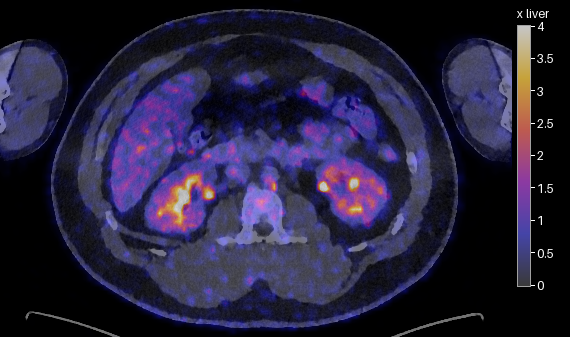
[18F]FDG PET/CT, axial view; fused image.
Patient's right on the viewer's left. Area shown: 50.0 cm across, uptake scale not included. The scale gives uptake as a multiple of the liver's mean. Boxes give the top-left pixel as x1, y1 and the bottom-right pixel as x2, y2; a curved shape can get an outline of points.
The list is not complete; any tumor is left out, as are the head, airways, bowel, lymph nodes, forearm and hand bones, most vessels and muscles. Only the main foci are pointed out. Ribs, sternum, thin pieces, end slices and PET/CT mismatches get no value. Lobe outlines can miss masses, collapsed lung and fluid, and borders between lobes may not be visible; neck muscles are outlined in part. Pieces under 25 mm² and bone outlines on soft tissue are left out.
Abdomen.
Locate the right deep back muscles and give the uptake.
At x1=157 y1=247 x2=257 y2=303; mean uptake 0.2 times the liver's.
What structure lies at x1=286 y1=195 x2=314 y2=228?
Left psoas, mean uptake 0.3 times the liver's.
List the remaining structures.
Right ribs: x1=106 y1=212 x2=116 y2=228 and x1=151 y1=249 x2=165 y2=255
Pancreas: x1=226 y1=135 x2=266 y2=160; mean uptake 0.7 times the liver's
Aorta: x1=262 y1=166 x2=278 y2=183; mean uptake 1.0 times the liver's
Left deep back muscles: x1=268 y1=243 x2=348 y2=300; mean uptake 0.2 times the liver's
Right kidney: x1=144 y1=161 x2=215 y2=233; mean uptake 1.7 times the liver's
Left ribs: x1=406 y1=152 x2=416 y2=172 and x1=392 y1=213 x2=402 y2=232 and x1=349 y1=243 x2=367 y2=251
Inferior vena cava: x1=226 y1=165 x2=248 y2=179; mean uptake 1.1 times the liver's
Right psoas: x1=209 y1=198 x2=237 y2=231; mean uptake 0.2 times the liver's
Vertebra: x1=218 y1=189 x2=306 y2=243; mean uptake 1.0 times the liver's
Gallbladder: x1=169 y1=109 x2=192 y2=133; mean uptake 0.9 times the liver's
Liver: x1=110 y1=68 x2=209 y2=211 and x1=235 y1=71 x2=264 y2=82; mean uptake on this slice 1.0 times the whole liver's mean
Left kidney: x1=316 y1=158 x2=386 y2=222; mean uptake 1.8 times the liver's
On PET there is increased uptake at x1=325 y1=167 x2=337 y2=181, x1=338 y1=196 x2=362 y2=214 and x1=348 y1=176 x2=361 y2=191, in or next to the left kidney (highest among them: peak above 4 times the liver's mean, the top of the scale). Increased uptake in or close to the right kidney lies at x1=157 y1=174 x2=214 y2=230; peak above 4 times the liver's mean, the top of the scale.